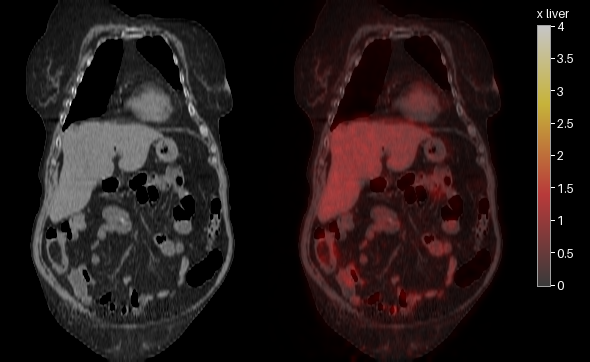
PET/CT with FDG, coronal slice; CT on the left, PET fused with CT on the right.
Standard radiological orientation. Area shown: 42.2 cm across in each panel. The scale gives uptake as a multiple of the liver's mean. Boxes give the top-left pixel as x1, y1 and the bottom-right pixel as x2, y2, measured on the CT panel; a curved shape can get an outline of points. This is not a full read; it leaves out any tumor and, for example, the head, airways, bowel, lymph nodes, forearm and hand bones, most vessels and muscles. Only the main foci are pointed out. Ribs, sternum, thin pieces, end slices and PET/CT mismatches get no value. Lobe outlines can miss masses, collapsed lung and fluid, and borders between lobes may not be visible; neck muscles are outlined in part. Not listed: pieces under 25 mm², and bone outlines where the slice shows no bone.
The plane lies in the front part of the trunk.
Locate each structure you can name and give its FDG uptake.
Anatomy and uptake:
- Liver: x1=50 y1=122 x2=162 y2=221; here 1.0 times the whole liver's mean
- Middle lobe of the right lung: x1=66 y1=78 x2=115 y2=124; about 0.2 x liver
- Upper lobe of the left lung: x1=137 y1=37 x2=180 y2=86; about 0.1 x liver
- Upper lobe of the right lung: x1=85 y1=41 x2=122 y2=80; about 0.2 x liver
- Stomach with its contents: x1=156 y1=137 x2=177 y2=161; about 0.4 x liver
- Heart muscle: x1=167 y1=103 x2=172 y2=111
- Right ventricle: x1=126 y1=84 x2=168 y2=121; about 0.5 x liver
- Portal or splenic vein: x1=112 y1=150 x2=115 y2=155
- Right ribs: x1=88 y1=59 x2=91 y2=65 and x1=77 y1=75 x2=82 y2=80 and x1=72 y1=87 x2=75 y2=93 and x1=66 y1=100 x2=70 y2=105 and x1=60 y1=115 x2=65 y2=124
- Left ribs: x1=173 y1=56 x2=177 y2=65 and x1=180 y1=75 x2=183 y2=83 and x1=184 y1=90 x2=188 y2=96 and x1=189 y1=106 x2=194 y2=114